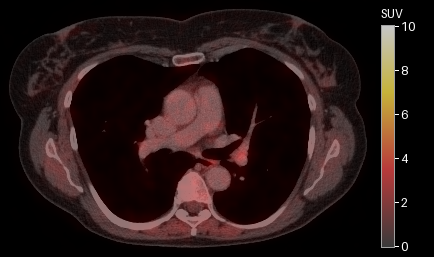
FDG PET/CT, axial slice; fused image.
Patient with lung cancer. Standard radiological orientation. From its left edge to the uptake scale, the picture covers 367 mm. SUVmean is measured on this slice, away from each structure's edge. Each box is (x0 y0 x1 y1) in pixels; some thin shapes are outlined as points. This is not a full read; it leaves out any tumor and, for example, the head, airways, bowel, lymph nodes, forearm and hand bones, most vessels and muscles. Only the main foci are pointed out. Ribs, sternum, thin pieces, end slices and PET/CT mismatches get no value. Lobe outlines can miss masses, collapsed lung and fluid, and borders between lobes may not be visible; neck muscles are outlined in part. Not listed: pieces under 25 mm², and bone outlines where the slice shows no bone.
Chest.
Left lower lobe, (214 136 307 223), SUVmean about 0.4. Right lower lobe, (83 149 193 221), SUVmean about 0.5. Right middle lobe, (71 75 142 160), SUVmean about 0.4. The left upper lobe is at (200 49 308 151), SUVmean about 0.4. The right upper lobe is at outline 117,56 134,56 166,69 194,64 197,68 162,96 156,114 142,122 143,131 126,109 122,85 111,75 95,75 81,80 94,67, SUVmean about 0.3. Aorta, (165 89 196 121) and (206 167 230 191), SUVmean about 1.4. Pulmonary artery, outline 204,85 215,87 220,95 222,115 218,124 186,146 149,150 146,147 148,139 169,136 195,117 197,92 and (235 144 248 164), SUVmean about 1.5. Left deep back muscles (200 221 228 235): SUVmean about 1.6. The right deep back muscles are at (162 221 188 235), SUVmean about 1.7. Left scapula: (305 140 339 193). Right scapula at (45 139 81 190). The sternum is at (172 52 203 65). The vertebrae (parts of two levels) are at (177 172 208 201) and (177 209 187 214) and (198 209 208 214) and (175 213 210 228). The right ribs are at (78 64 96 78) and (65 90 71 106) and (71 127 76 148) and outline 89,184 109,212 134,224 144,224 164,217 172,209 175,198 178,206 156,226 128,228 117,225 103,212 92,195. Left ribs at (285 62 302 77) and (308 95 314 108) and (308 127 314 154) and (208 200 221 219) and (232 204 285 228).